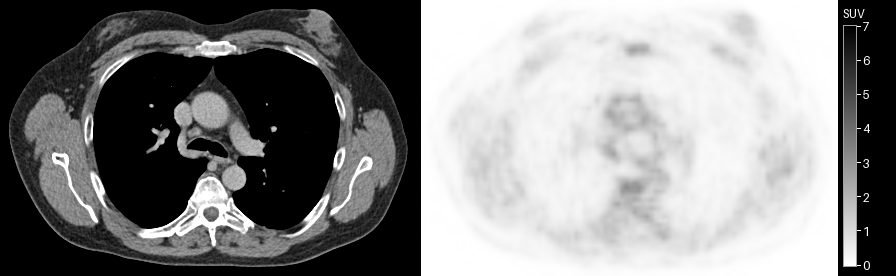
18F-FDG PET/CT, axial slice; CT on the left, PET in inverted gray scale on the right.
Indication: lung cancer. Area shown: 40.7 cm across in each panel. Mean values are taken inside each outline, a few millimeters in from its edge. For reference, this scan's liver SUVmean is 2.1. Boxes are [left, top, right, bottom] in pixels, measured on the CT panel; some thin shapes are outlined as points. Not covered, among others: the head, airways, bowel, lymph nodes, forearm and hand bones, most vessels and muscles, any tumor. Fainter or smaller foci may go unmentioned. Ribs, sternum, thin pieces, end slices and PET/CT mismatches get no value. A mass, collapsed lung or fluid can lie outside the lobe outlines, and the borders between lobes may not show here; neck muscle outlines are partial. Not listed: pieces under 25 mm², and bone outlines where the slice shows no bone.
Chest.
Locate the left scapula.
Outline 364,157 371,159 370,168 356,176 348,200 335,213 330,214 331,210 340,205 347,197 351,180.
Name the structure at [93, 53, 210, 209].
Upper lobe of the right lung, mean SUV 0.4, well below the liver.
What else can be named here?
Pulmonary artery: [231, 124, 252, 151]
Aorta: [191, 92, 227, 128] and [222, 164, 246, 191]; mean SUV 1.6, below the liver
Left ribs: [292, 50, 317, 65] and [335, 93, 344, 118] and [333, 149, 344, 169] and outline 327,195 326,205 314,222 300,234 290,237 284,235 298,232 304,226 304,219 311,210 and [227, 199, 253, 227]
Vertebrae (parts of two levels): [191, 176, 227, 205] and outline 205,204 209,206 204,207 203,217 208,223 219,217 218,207 211,204 224,204 226,214 244,224 246,231 241,232 221,223 210,228 199,223 184,234 178,234 179,227 192,221 and [208, 229, 215, 245]; mean SUV 2.4
Lower lobe of the right lung: [121, 161, 204, 226]; mean SUV 0.4, well below the liver
Lower lobe of the left lung: [233, 158, 332, 228]; mean SUV 0.4, well below the liver
Sternum: [199, 41, 232, 55]
Right paraspinal muscles: [174, 227, 207, 249]; mean SUV 1.2
Right scapula: outline 53,153 63,153 68,157 67,168 72,187 79,198 92,209 96,220 71,190 64,168 52,159
Upper lobe of the left lung: [214, 50, 338, 161]; mean SUV 0.3, well below the liver
Left paraspinal muscles: [218, 229, 252, 248]; mean SUV 1.1
Right ribs: [99, 58, 127, 85] and [85, 115, 92, 145] and [91, 173, 106, 208] and outline 189,201 195,208 194,213 172,234 153,237 139,234 142,230 157,229 173,222 186,210